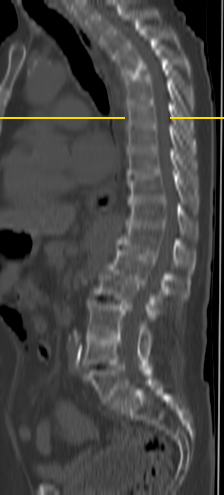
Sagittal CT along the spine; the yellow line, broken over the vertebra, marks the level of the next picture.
The line crosses the T7 vertebral body.
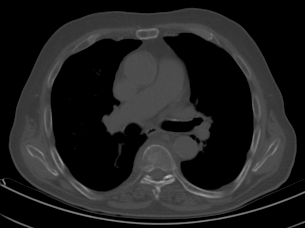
Axial CT, bone window.
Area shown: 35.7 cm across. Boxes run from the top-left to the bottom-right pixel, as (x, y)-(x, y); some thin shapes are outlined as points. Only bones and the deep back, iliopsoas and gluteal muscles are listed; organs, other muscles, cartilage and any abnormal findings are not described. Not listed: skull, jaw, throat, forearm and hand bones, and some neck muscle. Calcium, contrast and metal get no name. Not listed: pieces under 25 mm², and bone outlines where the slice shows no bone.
Anatomy:
- Part of T6: (153, 188)-(159, 197)
- T7 vertebra: (142, 145)-(174, 171) and (141, 178)-(173, 188)
- Part of T8: (164, 175)-(172, 178)
- Left 4th rib: (237, 60)-(249, 77)
- Left 5th rib: (252, 99)-(260, 118)
- Left 6th rib: (251, 131)-(259, 153)
- Left 7th rib: (233, 162)-(249, 190)
- Left 8th rib: outline (175, 169) (190, 184) (205, 191) (217, 193) (217, 196) (207, 197) (187, 190) (175, 176)
- Right 4th rib: (48, 64)-(59, 86)
- Right 5th rib: (44, 110)-(51, 134)
- Right 6th rib: (51, 150)-(64, 172)
- Right 7th rib: (72, 181)-(96, 199)
- Sternum: (136, 28)-(158, 39)
- Left scapula: outline (275, 140) (278, 140) (278, 145) (274, 152) (253, 171) (252, 168) (263, 158) (268, 147)
- Right scapula: outline (28, 145) (35, 147) (43, 154) (47, 164) (57, 172) (56, 175) (38, 158) (29, 153) (27, 150)
- Left deep back muscles: (161, 186)-(192, 204)
- Right deep back muscles: (124, 185)-(152, 200)